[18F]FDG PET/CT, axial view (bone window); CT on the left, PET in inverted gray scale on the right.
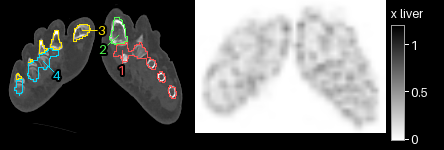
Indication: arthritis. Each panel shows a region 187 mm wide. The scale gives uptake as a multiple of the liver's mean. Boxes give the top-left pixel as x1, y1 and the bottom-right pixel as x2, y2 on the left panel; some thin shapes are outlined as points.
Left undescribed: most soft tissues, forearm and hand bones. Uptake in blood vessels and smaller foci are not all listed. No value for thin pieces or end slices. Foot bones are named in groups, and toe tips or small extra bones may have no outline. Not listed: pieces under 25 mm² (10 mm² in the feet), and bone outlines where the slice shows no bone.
Ankle or foot level.
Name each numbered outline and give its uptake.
1: left metatarsals
2: left toe bones, about 0.1 x liver
3: right toe bones
4: right metatarsals